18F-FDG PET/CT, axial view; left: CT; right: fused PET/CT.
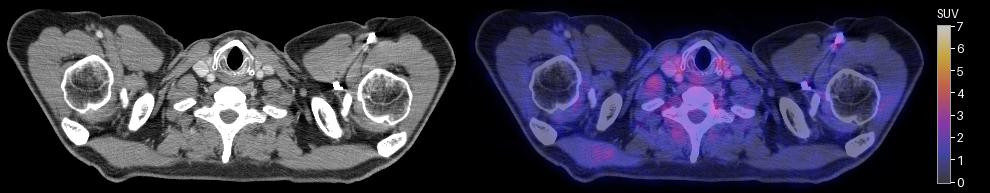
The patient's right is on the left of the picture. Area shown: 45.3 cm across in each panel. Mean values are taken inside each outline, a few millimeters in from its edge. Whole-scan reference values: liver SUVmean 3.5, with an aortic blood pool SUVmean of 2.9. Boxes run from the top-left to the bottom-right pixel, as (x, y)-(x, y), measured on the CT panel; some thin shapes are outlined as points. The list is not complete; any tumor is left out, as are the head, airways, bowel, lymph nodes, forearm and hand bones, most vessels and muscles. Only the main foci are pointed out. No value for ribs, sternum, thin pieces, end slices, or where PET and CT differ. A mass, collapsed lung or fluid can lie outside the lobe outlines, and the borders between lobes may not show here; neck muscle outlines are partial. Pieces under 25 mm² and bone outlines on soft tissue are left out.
The slice passes through the thoracic inlet.
Left thyroid lobe at (255, 61)-(260, 69). The left deep back muscles are at (234, 129)-(262, 157), SUVmean about 1.4. Right deep back muscles, (192, 126)-(219, 156), SUVmean about 1.8. The left clavicle is at (313, 99)-(348, 137), SUVmean about 0.5. Right clavicle, (126, 93)-(153, 129), SUVmean about 0.6. Left humerus (357, 68)-(411, 125): SUVmean about 0.5. Right humerus (61, 55)-(113, 113): SUVmean about 0.6. Left scapula, (378, 132)-(405, 157) and (338, 94)-(351, 126), SUVmean about 0.6. The right scapula is at (62, 118)-(88, 145) and (121, 89)-(128, 110), SUVmean about 0.6. Vertebrae (parts of two levels) (214, 86)-(245, 102) and outline (214, 105) (227, 108) (218, 114) (225, 125) (231, 125) (239, 117) (239, 112) (231, 108) (236, 106) (245, 105) (246, 109) (264, 115) (262, 122) (249, 122) (233, 135) (225, 162) (222, 159) (225, 148) (222, 135) (215, 125) (194, 114) (197, 109): SUVmean about 1.9. Right rib at (174, 98)-(196, 110). Left rib at (262, 106)-(285, 117).